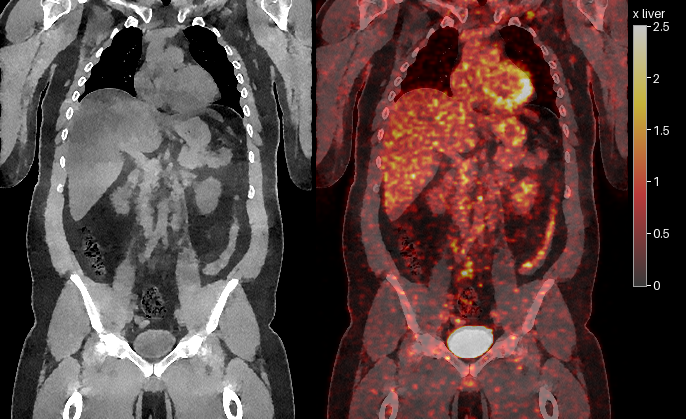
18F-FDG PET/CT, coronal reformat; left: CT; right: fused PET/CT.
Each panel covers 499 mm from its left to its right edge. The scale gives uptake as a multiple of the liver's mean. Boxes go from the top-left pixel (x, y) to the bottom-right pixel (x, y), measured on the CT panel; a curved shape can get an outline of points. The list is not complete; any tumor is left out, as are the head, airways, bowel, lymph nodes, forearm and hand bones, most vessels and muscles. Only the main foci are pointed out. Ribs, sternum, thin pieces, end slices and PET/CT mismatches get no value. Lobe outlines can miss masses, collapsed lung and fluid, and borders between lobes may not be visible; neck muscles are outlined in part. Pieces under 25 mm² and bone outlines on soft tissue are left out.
The plane lies in the middle of the trunk.
[{"structure": "urinary bladder", "location": "(133, 329) to (174, 357)", "uptake": "peak above 2.5 times the liver's mean, the top of the scale"}, {"structure": "left kidney", "location": "(196, 176) to (221, 212)", "uptake": "mean uptake 1.3 times the liver's"}, {"structure": "right kidney", "location": "(112, 186) to (128, 212)"}, {"structure": "liver", "location": "(68, 89) to (178, 219)", "uptake": "mean uptake on this slice 1.0 times the whole liver's mean"}, {"structure": "left lower lobe", "location": "(235, 108) to (242, 114)"}, {"structure": "right lower lobe", "location": "(79, 93) to (85, 99)"}, {"structure": "right middle lobe", "location": "(84, 63) to (135, 94)", "uptake": "mean uptake 0.3 times the liver's"}, {"structure": "left upper lobe", "location": "(183, 25) to (239, 107)", "uptake": "mean uptake 0.2 times the liver's"}, {"structure": "right upper lobe", "location": "(98, 25) to (140, 64)", "uptake": "mean uptake 0.2 times the liver's"}, {"structure": "pancreas", "location": "(180, 145) to (230, 168) and (140, 169) to (157, 187)", "uptake": "mean uptake 0.7 times the liver's"}, {"structure": "stomach", "location": "(172, 116) to (210, 148)", "uptake": "mean uptake 1.2 times the liver's"}, {"structure": "left thyroid lobe", "location": "(173, 0) to (182, 4)"}, {"structure": "myocardium", "location": "outline (185, 64) (198, 64) (208, 71) (215, 83) (213, 99) (198, 109) (175, 109) (169, 103) (167, 89) (176, 102) (183, 105) (201, 103) (209, 94) (208, 81) (199, 70) (186, 70) (181, 75) (174, 73) (176, 68)", "uptake": "mean uptake 1.6 times the liver's"}, {"structure": "right atrium", "location": "(133, 65) to (164, 105)", "uptake": "mean uptake 1.0 times the liver's"}, {"structure": "left ventricle", "location": "(166, 70) to (209, 104)", "uptake": "mean uptake 1.3 times the liver's"}, {"structure": "aorta", "location": "(146, 36) to (163, 73) and (156, 203) to (167, 232)", "uptake": "mean uptake 0.9 times the liver's"}, {"structure": "left external iliac artery", "location": "(174, 309) to (180, 315)"}, {"structure": "left common iliac artery", "location": "(162, 234) to (167, 244)"}, {"structure": "right common iliac artery", "location": "(143, 233) to (160, 259)", "uptake": "mean uptake 0.9 times the liver's"}, {"structure": "right iliac artery", "location": "(124, 296) to (135, 309)"}, {"structure": "left external iliac vein", "location": "(177, 313) to (182, 324)"}, {"structure": "right external iliac vein", "location": "(126, 308) to (132, 323)"}, {"structure": "inferior vena cava", "location": "(141, 196) to (151, 235)"}, {"structure": "portal and splenic vein", "location": "(124, 148) to (146, 163) and (178, 154) to (182, 160)", "uptake": "mean uptake 0.8 times the liver's"}, {"structure": "main pulmonary artery", "location": "(165, 48) to (182, 65)", "uptake": "mean uptake 1.0 times the liver's"}, {"structure": "left gluteus medius", "location": "(226, 293) to (255, 339)", "uptake": "mean uptake 0.2 times the liver's"}, {"structure": "right gluteus medius", "location": "(49, 293) to (72, 344)", "uptake": "mean uptake 0.3 times the liver's"}, {"structure": "left gluteus minimus", "location": "(219, 295) to (235, 330) and (228, 335) to (234, 344)", "uptake": "mean uptake 0.3 times the liver's"}, {"structure": "right gluteus minimus", "location": "(70, 285) to (86, 329)", "uptake": "mean uptake 0.2 times the liver's"}, {"structure": "left iliopsoas", "location": "(178, 256) to (226, 330) and (214, 349) to (225, 378)", "uptake": "mean uptake 0.3 times the liver's"}, {"structure": "right iliopsoas", "location": "(84, 264) to (132, 333) and (84, 361) to (93, 378)", "uptake": "mean uptake 0.3 times the liver's"}, {"structure": "left acetabulum and pubic bone", "location": "outline (196, 334) (201, 339) (195, 353) (175, 358) (165, 366) (165, 369) (160, 373) (160, 377) (157, 377) (154, 373) (154, 363) (163, 359) (180, 341) (188, 340)", "uptake": "mean uptake 0.6 times the liver's"}, {"structure": "left ilium", "location": "outline (235, 278) (237, 283) (226, 295) (215, 328) (208, 332) (208, 321) (222, 291) (229, 283) (229, 280)", "uptake": "mean uptake 0.5 times the liver's"}, {"structure": "right ilium, acetabulum and pubic bone", "location": "outline (73, 273) (78, 275) (92, 301) (100, 321) (101, 333) (112, 333) (119, 339) (125, 340) (141, 359) (150, 364) (151, 373) (146, 377) (140, 366) (130, 358) (119, 358) (117, 355) (107, 352) (104, 340) (100, 339) (99, 333) (91, 325) (90, 316) (81, 291) (70, 278)", "uptake": "mean uptake 0.6 times the liver's"}, {"structure": "left clavicle", "location": "(178, 8) to (188, 20)"}, {"structure": "right clavicle", "location": "(129, 4) to (151, 20) and (113, 0) to (120, 2)", "uptake": "mean uptake 0.8 times the liver's"}, {"structure": "left femur", "location": "(222, 385) to (242, 418) and (200, 343) to (210, 354)", "uptake": "mean uptake 0.2 times the liver's"}, {"structure": "right femur", "location": "(63, 389) to (81, 418) and (94, 340) to (106, 354)", "uptake": "mean uptake 0.4 times the liver's"}, {"structure": "left humerus", "location": "(261, 0) to (291, 29)", "uptake": "mean uptake 0.5 times the liver's"}, {"structure": "right humerus", "location": "(40, 0) to (69, 29)", "uptake": "mean uptake 0.4 times the liver's"}, {"structure": "right scapula", "location": "(79, 0) to (84, 2)"}, {"structure": "right ribs", "location": "(124, 15) to (137, 27) and (110, 29) to (117, 37) and (96, 48) to (102, 55) and (84, 63) to (92, 70) and (77, 76) to (84, 85) and (72, 91) to (78, 100) and (66, 108) to (72, 118) and (62, 129) to (67, 139) and (60, 156) to (64, 167) and (57, 185) to (62, 192)"}, {"structure": "left ribs", "location": "(192, 16) to (203, 25) and (213, 29) to (219, 37) and (224, 45) to (231, 54) and (232, 60) to (239, 68) and (236, 74) to (242, 83) and (241, 89) to (246, 97) and (243, 106) to (248, 115) and (247, 125) to (251, 135) and (249, 151) to (252, 162) and (247, 185) to (253, 198)"}]
Focal uptake in the lower neck or upper chest, left of the midline, at (211, 11) to (217, 17): peak uptake 1.9 times the liver's mean.